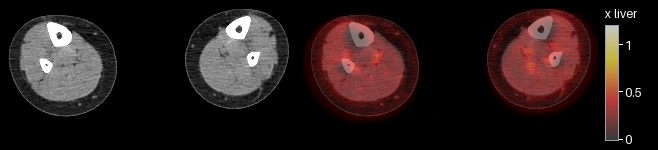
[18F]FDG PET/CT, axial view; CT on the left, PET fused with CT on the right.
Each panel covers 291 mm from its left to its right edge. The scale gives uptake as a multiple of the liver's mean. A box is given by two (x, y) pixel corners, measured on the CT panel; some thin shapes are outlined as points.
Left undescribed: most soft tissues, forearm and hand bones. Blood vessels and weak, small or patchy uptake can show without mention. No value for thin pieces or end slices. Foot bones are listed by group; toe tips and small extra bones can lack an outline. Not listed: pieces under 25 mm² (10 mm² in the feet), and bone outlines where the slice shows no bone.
The slice passes through the lower legs.
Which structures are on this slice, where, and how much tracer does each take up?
| Structure | Location | Uptake |
|---|---|---|
| left fibula | (247, 51)-(259, 66) | - |
| right fibula | (40, 58)-(52, 72) | - |
| left tibia | (226, 16)-(250, 39) | mean uptake 0.1 times the liver's |
| right tibia | (47, 22)-(71, 46) | mean uptake 0.1 times the liver's |